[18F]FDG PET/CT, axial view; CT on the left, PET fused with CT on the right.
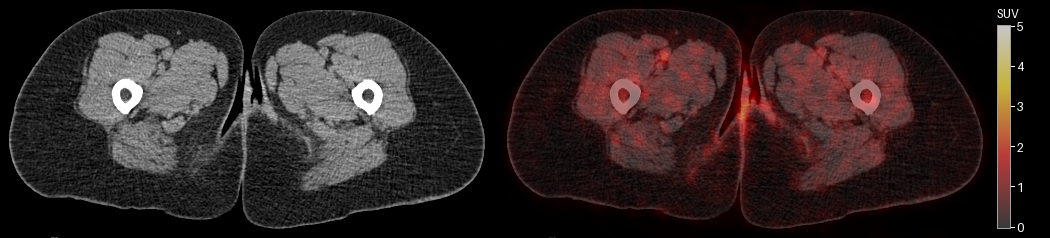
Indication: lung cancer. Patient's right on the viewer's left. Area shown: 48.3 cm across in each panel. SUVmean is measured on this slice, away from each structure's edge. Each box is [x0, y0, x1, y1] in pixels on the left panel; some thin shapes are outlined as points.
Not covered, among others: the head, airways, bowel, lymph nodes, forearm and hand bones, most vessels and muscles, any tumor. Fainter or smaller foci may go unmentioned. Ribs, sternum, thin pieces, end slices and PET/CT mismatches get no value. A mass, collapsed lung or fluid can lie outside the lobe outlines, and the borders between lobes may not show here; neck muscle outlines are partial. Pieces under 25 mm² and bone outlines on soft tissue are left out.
Level of the upper thighs, below the pelvic bones.
On this slice:
Left gluteus maximus: [316, 126, 381, 179]; SUVmean about 0.6
Right gluteus maximus: [113, 125, 173, 169]; SUVmean about 0.5
Left femur: [352, 79, 382, 113]; SUVmean about 1.1
Right femur: [112, 79, 142, 113]; SUVmean about 0.9